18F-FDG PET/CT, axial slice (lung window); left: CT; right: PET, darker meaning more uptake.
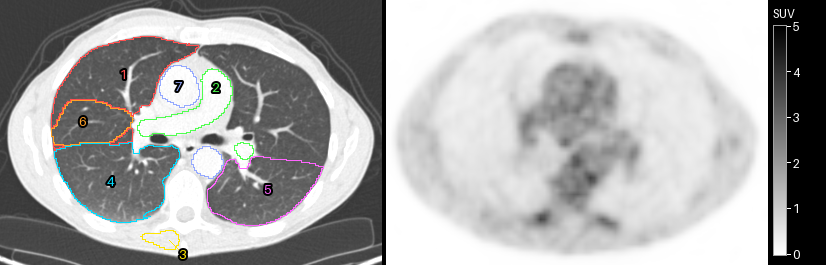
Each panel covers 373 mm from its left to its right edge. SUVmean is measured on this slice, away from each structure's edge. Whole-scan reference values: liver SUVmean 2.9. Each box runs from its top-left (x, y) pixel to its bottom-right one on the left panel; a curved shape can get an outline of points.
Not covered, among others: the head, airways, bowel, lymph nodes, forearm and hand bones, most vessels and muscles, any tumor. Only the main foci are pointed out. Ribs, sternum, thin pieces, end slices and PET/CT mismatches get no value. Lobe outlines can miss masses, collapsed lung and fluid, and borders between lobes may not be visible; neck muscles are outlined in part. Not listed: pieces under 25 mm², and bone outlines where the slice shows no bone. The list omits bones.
Chest.
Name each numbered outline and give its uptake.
1: upper lobe of the right lung, mean SUV 0.5, well below the liver
2: pulmonary artery, mean SUV 2.0, below the liver
3: right paraspinal muscles, mean SUV 1.1
4: lower lobe of the right lung, mean SUV 0.7, well below the liver
5: lower lobe of the left lung, mean SUV 0.6, well below the liver
6: middle lobe of the right lung, mean SUV 0.4, well below the liver
7: aorta, mean SUV 2.0, below the liver
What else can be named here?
Upper lobe of the left lung: (199, 43) to (330, 165); mean SUV 0.5, well below the liver
Left paraspinal muscles: (190, 231) to (229, 249); mean SUV 1.0